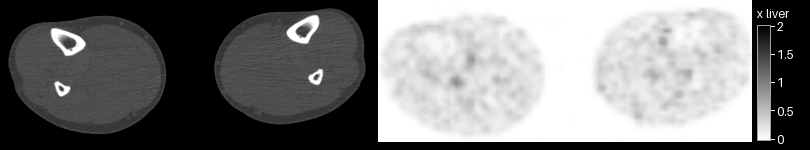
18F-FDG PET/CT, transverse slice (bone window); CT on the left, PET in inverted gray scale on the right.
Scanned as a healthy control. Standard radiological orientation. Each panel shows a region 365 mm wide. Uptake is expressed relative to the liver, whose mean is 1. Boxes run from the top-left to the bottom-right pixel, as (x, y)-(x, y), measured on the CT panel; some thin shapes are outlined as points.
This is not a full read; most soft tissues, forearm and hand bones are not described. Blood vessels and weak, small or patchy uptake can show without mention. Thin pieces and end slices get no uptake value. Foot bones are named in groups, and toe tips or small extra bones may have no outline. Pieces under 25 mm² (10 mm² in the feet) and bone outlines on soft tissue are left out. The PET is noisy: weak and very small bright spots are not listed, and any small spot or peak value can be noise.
The slice passes through the lower legs.
Left fibula: (308, 68)-(323, 85). Right fibula at (54, 80)-(70, 96). Left tibia, (286, 14)-(319, 44), mean uptake 0.1 times the liver's. Right tibia, (50, 27)-(85, 56), mean uptake 0.1 times the liver's.